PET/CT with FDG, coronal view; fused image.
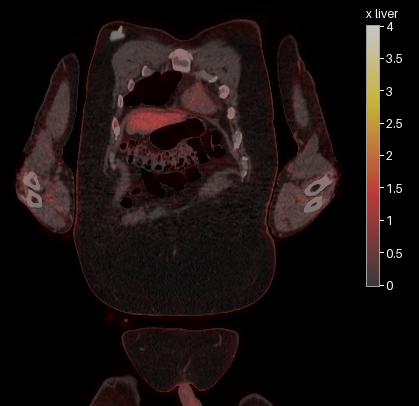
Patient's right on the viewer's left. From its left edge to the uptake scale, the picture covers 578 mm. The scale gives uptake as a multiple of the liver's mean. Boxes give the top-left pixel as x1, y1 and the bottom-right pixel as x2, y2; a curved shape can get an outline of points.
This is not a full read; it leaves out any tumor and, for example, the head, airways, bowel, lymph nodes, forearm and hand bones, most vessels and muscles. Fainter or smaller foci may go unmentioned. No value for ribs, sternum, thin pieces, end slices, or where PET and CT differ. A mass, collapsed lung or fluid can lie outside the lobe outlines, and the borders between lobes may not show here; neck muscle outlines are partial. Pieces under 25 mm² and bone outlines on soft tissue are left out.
The plane lies in the front part of the trunk.
Liver x1=126 y1=113 x2=185 y2=135: mean uptake on this slice 0.9 times the whole liver's mean. The right middle lobe is at x1=124 y1=75 x2=179 y2=106, mean uptake 0.1 times the liver's. The stomach is at x1=148 y1=119 x2=205 y2=150, mean uptake 0.2 times the liver's. Right ventricle, x1=181 y1=85 x2=215 y2=112, mean uptake 0.5 times the liver's. Sternum: x1=171 y1=48 x2=190 y2=72. The right ribs are at x1=142 y1=66 x2=145 y2=75 and x1=127 y1=79 x2=133 y2=90 and x1=118 y1=95 x2=122 y2=106 and x1=112 y1=117 x2=118 y2=131. The left ribs are at x1=220 y1=85 x2=228 y2=96 and x1=228 y1=107 x2=234 y2=118 and x1=238 y1=133 x2=241 y2=141.